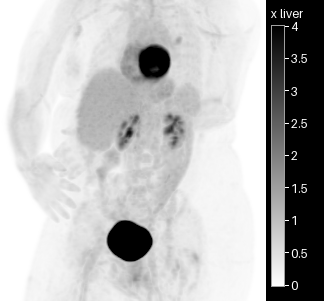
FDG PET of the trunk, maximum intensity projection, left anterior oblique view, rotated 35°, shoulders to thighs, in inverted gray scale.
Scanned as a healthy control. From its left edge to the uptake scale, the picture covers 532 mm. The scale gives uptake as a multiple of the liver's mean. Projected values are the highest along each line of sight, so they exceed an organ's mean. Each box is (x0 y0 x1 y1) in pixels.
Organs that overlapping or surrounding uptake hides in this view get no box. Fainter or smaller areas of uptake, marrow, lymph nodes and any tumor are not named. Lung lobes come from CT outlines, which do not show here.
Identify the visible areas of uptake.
[{"structure": "heart", "location": "(114 39 170 87)", "uptake": "peak above 4 times the liver's mean, the top of the scale"}, {"structure": "liver", "location": "(73 69 156 159)", "uptake": "projected value about 1.1 x the liver's mean"}, {"structure": "spleen", "location": "(160 81 201 119)", "uptake": "projected value about 0.9 x the liver's mean"}, {"structure": "left kidney", "location": "(156 109 190 151)", "uptake": "peak uptake 3.3 times the liver's mean"}, {"structure": "right kidney", "location": "(111 111 142 156)", "uptake": "peak uptake 3.8 times the liver's mean"}, {"structure": "urinary bladder", "location": "(105 225 154 262)", "uptake": "peak above 4 times the liver's mean, the top of the scale"}]
There is also increased uptake at (111 219 147 229) on this projection (peak above 4 times the liver's mean, the top of the scale).